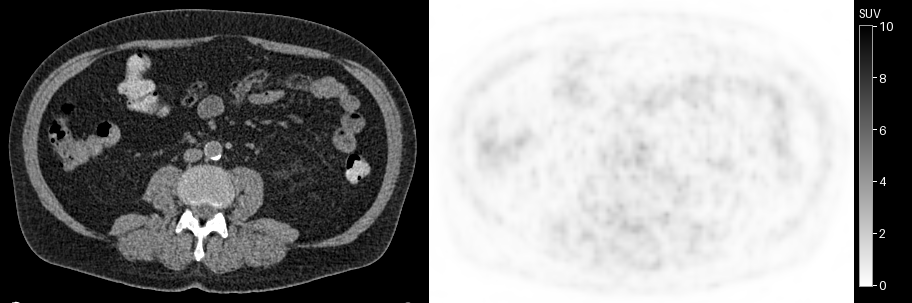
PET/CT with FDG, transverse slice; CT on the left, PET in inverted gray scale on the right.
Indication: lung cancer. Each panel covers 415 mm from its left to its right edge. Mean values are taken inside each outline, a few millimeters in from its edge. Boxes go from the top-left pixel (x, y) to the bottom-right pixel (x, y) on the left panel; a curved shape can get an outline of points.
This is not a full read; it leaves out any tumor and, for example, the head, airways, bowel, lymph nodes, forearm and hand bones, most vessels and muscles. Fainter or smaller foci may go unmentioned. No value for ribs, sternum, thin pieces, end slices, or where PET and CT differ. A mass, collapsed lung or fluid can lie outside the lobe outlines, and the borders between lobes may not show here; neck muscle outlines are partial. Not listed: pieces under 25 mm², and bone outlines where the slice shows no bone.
Abdomen.
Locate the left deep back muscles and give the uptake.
At (208, 227) to (280, 269); SUVmean 0.9.
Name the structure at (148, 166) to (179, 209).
Right psoas, SUVmean 0.9.
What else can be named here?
Right deep back muscles: (121, 224) to (191, 266); SUVmean 1.0
Inferior vena cava: (183, 149) to (202, 162)
Left psoas: (234, 167) to (260, 216); SUVmean 1.2
Vertebrae (parts of two levels): (175, 210) to (191, 231) and (215, 213) to (227, 237) and outline (189, 217) (196, 220) (200, 229) (204, 229) (208, 221) (214, 218) (220, 227) (220, 231) (212, 229) (200, 240) (204, 254) (199, 259) (195, 256) (198, 237) (185, 226)
Aorta: (205, 141) to (222, 159); SUVmean 2.0